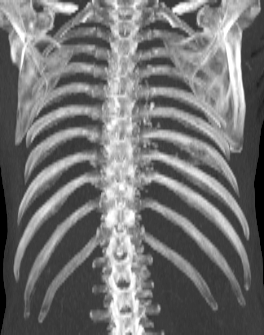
CT, coronal projection of the back half of the rib cage (maximum intensity).
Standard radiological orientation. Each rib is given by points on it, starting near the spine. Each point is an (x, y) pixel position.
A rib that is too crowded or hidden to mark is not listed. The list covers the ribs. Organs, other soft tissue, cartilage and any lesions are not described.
Right 1st rib: (97, 8)
Right 2nd rib: (96, 18)
Right 3rd rib: (95, 32) (75, 33)
Right 4th rib: (94, 51) (75, 50)
Right 5th rib: (93, 69) (72, 68)
Right 6th rib: (91, 90) (70, 88) (49, 99)
Right 7th rib: (90, 111) (69, 110) (48, 120)
Right 8th rib: (90, 133) (69, 133) (48, 145)
Right 9th rib: (90, 156) (69, 160) (49, 177)
Right 10th rib: (91, 177) (70, 187) (49, 207)
Right 11th rib: (91, 205) (70, 220) (50, 244)
Right 12th rib: (92, 244) (73, 263) (53, 286)
Left 1st rib: (156, 7) (174, 14)
Left 2nd rib: (154, 17)
Left 3rd rib: (153, 34) (175, 35)
Left 4th rib: (153, 52)
Left 5th rib: (151, 70) (172, 71)
Left 6th rib: (149, 91) (170, 91) (190, 99)
Left 7th rib: (149, 112) (169, 112) (190, 121)
Left 8th rib: (148, 134) (169, 135) (190, 145)
Left 9th rib: (148, 155) (169, 160) (190, 172)
Left 10th rib: (149, 176) (170, 183) (191, 197)
Left 11th rib: (149, 202) (170, 214) (191, 229)
Left 12th rib: (150, 239) (172, 257) (194, 275)